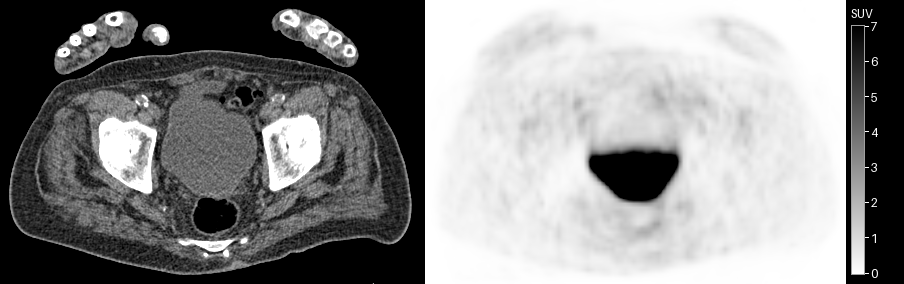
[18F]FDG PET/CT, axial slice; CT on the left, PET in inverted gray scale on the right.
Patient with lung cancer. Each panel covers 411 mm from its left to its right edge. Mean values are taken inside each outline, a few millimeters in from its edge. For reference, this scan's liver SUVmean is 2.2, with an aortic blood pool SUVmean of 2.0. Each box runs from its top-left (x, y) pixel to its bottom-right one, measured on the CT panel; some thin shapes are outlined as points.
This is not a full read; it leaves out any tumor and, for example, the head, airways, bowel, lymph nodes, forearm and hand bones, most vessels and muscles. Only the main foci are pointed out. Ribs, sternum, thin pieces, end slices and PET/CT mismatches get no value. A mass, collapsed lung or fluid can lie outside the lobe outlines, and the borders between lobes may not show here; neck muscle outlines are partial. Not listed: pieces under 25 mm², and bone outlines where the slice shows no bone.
Pelvis.
On this slice:
Urinary bladder: (163, 94) to (255, 191); peak above SUV 7, the top of the scale
Left external iliac or femoral artery: (272, 93) to (285, 104)
Right external iliac or femoral artery: (135, 95) to (147, 106)
Left external iliac or femoral vein: (260, 102) to (273, 117)
Right external iliac or femoral vein: (146, 104) to (159, 118)
Left gluteus maximus: outline (358, 193) (379, 196) (376, 215) (331, 218) (263, 248) (251, 243) (261, 229) (274, 222) (315, 205); SUVmean 0.6
Right gluteus maximus: outline (61, 196) (93, 202) (150, 225) (173, 238) (183, 251) (134, 243) (69, 220) (58, 209); SUVmean 0.6
Left gluteus medius: (311, 118) to (368, 197); SUVmean 0.6
Right gluteus medius: (44, 128) to (88, 197); SUVmean 0.5
Left gluteus minimus: outline (337, 113) (344, 118) (344, 138) (336, 163) (310, 186) (305, 186) (306, 179) (325, 155) (332, 119); SUVmean 0.6
Right gluteus minimus: outline (75, 124) (82, 127) (86, 147) (103, 169) (116, 179) (116, 186) (104, 183) (87, 171) (72, 141); SUVmean 0.5
Left iliopsoas: (278, 87) to (325, 115); SUVmean 0.7
Right iliopsoas: (89, 92) to (142, 120); SUVmean 0.8
Left ilium and acetabulum: (261, 115) to (320, 191); SUVmean 0.6
Right ilium and acetabulum: (98, 118) to (156, 192); SUVmean 0.6
Sacrum: (180, 238) to (231, 255)
Increased uptake in or close to the urinary bladder lies at (163, 148) to (254, 202); peak above SUV 7, the top of the scale.